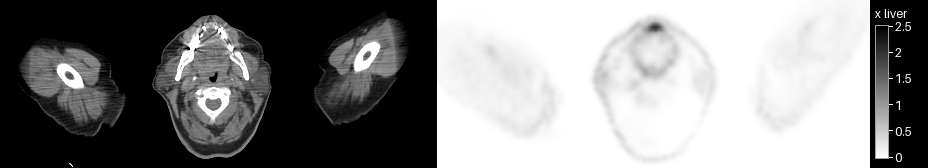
PET/CT with FDG, transverse slice; CT on the left, PET in inverted gray scale on the right.
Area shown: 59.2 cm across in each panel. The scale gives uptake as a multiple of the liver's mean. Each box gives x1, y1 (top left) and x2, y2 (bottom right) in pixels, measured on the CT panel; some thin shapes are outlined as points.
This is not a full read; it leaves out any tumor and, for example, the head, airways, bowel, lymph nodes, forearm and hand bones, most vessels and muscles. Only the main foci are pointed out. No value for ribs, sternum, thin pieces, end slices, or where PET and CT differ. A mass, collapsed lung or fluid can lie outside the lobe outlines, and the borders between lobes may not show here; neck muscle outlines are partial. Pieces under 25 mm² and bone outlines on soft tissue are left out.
Level of the upper cervical spine.
Structures:
- Left humerus: x1=354 y1=42 x2=379 y2=70; mean uptake 0.2 times the liver's
- Right humerus: x1=58 y1=64 x2=83 y2=87; mean uptake 0.2 times the liver's
- Cervical vertebra: x1=196 y1=87 x2=229 y2=120; mean uptake 0.1 times the liver's
Focal uptake at the level of the upper neck, over 4 cm in front of the spine, near the midline, at x1=212 y1=24 x2=223 y2=30: peak uptake 2.0 times the liver's mean.